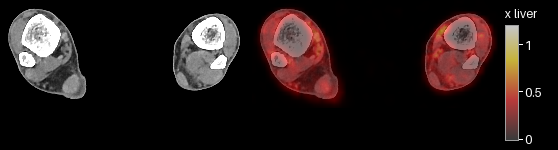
FDG PET/CT, axial view; left: CT; right: fused PET/CT.
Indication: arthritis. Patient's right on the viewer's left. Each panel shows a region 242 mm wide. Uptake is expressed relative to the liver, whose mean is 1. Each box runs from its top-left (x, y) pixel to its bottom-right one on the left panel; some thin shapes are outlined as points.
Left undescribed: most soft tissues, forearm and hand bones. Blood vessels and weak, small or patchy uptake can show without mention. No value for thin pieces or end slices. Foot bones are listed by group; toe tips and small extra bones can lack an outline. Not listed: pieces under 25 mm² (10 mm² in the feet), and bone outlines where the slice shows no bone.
The slice passes through the lower legs.
Left fibula at (212, 54) to (226, 69). Right fibula at (18, 51) to (34, 67). The left tibia is at (192, 16) to (225, 50), mean uptake 0.1 times the liver's. The right tibia is at (21, 14) to (60, 58), mean uptake 0.1 times the liver's.